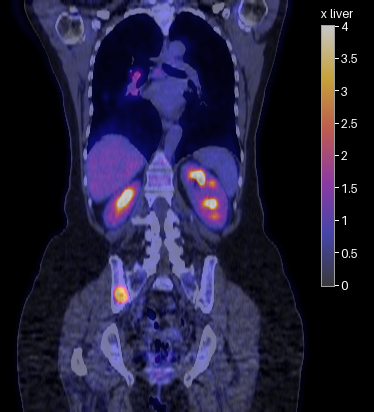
18F-FDG PET/CT, coronal slice; PET fused with CT.
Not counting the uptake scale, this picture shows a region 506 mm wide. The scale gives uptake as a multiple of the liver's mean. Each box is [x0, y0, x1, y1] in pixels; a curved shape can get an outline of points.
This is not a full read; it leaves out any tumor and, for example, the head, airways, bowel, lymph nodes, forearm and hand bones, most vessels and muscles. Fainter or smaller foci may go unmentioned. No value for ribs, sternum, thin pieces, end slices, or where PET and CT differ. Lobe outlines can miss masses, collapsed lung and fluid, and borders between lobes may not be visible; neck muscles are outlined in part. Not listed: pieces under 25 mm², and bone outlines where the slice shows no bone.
The plane lies in the middle of the trunk.
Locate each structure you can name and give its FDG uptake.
[{"structure": "left kidney", "location": "[180, 162, 226, 227]", "uptake": "mean uptake 1.9 times the liver's"}, {"structure": "right kidney", "location": "[103, 181, 140, 227]", "uptake": "mean uptake 3.0 times the liver's"}, {"structure": "liver", "location": "[87, 134, 143, 202]", "uptake": "here 1.1 times the whole liver's mean"}, {"structure": "left lower lobe", "location": "[176, 75, 239, 161]", "uptake": "mean uptake 0.3 times the liver's"}, {"structure": "right lower lobe", "location": "[87, 91, 161, 158]", "uptake": "mean uptake 0.4 times the liver's"}, {"structure": "right middle lobe", "location": "outline 114,84 126,84 126,90 116,90 115,93 109,93 108,96 104,96 103,99 100,99 99,102 93,105 92,94 99,94 100,91 108,91 109,87 113,87"}, {"structure": "left upper lobe", "location": "[169, 12, 233, 80]", "uptake": "mean uptake 0.2 times the liver's"}, {"structure": "right upper lobe", "location": "[92, 12, 162, 93]", "uptake": "mean uptake 0.2 times the liver's"}, {"structure": "spleen", "location": "[194, 147, 237, 196]", "uptake": "mean uptake 0.7 times the liver's"}, {"structure": "left atrium", "location": "[149, 81, 179, 111]", "uptake": "mean uptake 0.8 times the liver's"}, {"structure": "aorta", "location": "[164, 125, 182, 155] and [169, 41, 184, 55]", "uptake": "mean uptake 0.7 times the liver's"}, {"structure": "pulmonary artery", "location": "outline 174,62 185,62 185,65 188,66 189,69 194,69 197,75 196,80 191,77 190,72 187,71 186,68 175,68"}, {"structure": "left deep back muscles", "location": "[188, 237, 203, 249]"}, {"structure": "right deep back muscles", "location": "[133, 240, 140, 249]"}, {"structure": "left gluteus maximus", "location": "[229, 284, 258, 411]", "uptake": "mean uptake 0.3 times the liver's"}, {"structure": "right gluteus maximus", "location": "[61, 284, 92, 355]", "uptake": "mean uptake 0.3 times the liver's"}, {"structure": "left gluteus medius", "location": "[215, 265, 227, 324]", "uptake": "mean uptake 0.3 times the liver's"}, {"structure": "right gluteus medius", "location": "[92, 265, 110, 314]", "uptake": "mean uptake 0.3 times the liver's"}, {"structure": "left psoas", "location": "[176, 190, 183, 208]"}, {"structure": "right psoas", "location": "[133, 194, 143, 214]"}, {"structure": "left hip bone", "location": "outline 206,325 209,325 215,337 214,352 204,370 198,371 198,374 190,381 190,386 185,386 183,380 184,371 190,371 194,367 196,356 199,352 199,343", "uptake": "mean uptake 0.6 times the liver's"}, {"structure": "left ilium", "location": "[196, 256, 216, 311]", "uptake": "mean uptake 0.7 times the liver's"}, {"structure": "right hip bone", "location": "[101, 325, 132, 386]", "uptake": "mean uptake 0.6 times the liver's"}, {"structure": "right ilium", "location": "[109, 256, 129, 311]", "uptake": "mean uptake 0.9 times the liver's outside the focus"}, {"structure": "sacrum", "location": "[126, 262, 154, 299] and [173, 262, 197, 302] and [153, 278, 172, 289]", "uptake": "mean uptake 0.6 times the liver's"}, {"structure": "left clavicle", "location": "[213, 3, 223, 11]"}, {"structure": "right clavicle", "location": "[98, 12, 108, 18]"}, {"structure": "right femur", "location": "[71, 346, 86, 377]"}, {"structure": "left humerus", "location": "[238, 0, 267, 27]", "uptake": "mean uptake 0.2 times the liver's"}, {"structure": "right humerus", "location": "[56, 12, 83, 43]", "uptake": "mean uptake 0.2 times the liver's"}, {"structure": "left scapula", "location": "[238, 19, 250, 30] and [222, 9, 228, 18]"}, {"structure": "right scapula", "location": "[92, 19, 99, 30] and [70, 9, 75, 11]"}, {"structure": "vertebrae (parts of 9 levels)", "location": "[142, 0, 155, 2] and [157, 0, 172, 5] and [152, 6, 172, 21] and [158, 19, 171, 33] and [149, 153, 170, 168] and [144, 172, 173, 189] and [145, 194, 171, 205] and [164, 209, 179, 239] and [133, 212, 159, 239] and [174, 228, 179, 236] and [145, 231, 150, 239] and [150, 237, 160, 255] and [164, 240, 178, 258] and [146, 247, 149, 252] and [169, 247, 182, 264] and [147, 256, 158, 264]", "uptake": "mean uptake 0.9 times the liver's"}, {"structure": "right ribs", "location": "[124, 9, 152, 18] and [106, 28, 112, 33] and [95, 41, 99, 49] and [90, 56, 94, 65] and [89, 72, 91, 80] and [89, 87, 91, 96] and [89, 106, 92, 114] and [86, 128, 89, 136] and [84, 150, 86, 158] and [84, 175, 86, 186] and [89, 200, 90, 205]"}, {"structure": "left ribs", "location": "outline 174,6 185,6 186,9 198,9 198,11 201,12 201,15 204,16 204,18 199,18 198,15 193,15 192,11 185,11 184,8 182,9 182,11 174,11 and [214, 28, 220, 33] and [227, 41, 231, 49] and [232, 56, 235, 65] and [235, 72, 238, 80] and [235, 87, 237, 96] and [234, 103, 237, 114] and [236, 128, 239, 136] and [240, 150, 242, 161] and [239, 178, 241, 186] and [234, 203, 236, 208]"}]
On PET there is increased uptake at [188, 169, 215, 186] and [202, 197, 218, 217], in or next to the left kidney (highest among them: peak over 4 x liver, where the scale ends). On PET there is increased uptake at [114, 187, 135, 214], in or next to the right kidney (peak over 4 x liver, where the scale ends).
Focal uptake in the right ilium, at [114, 287, 127, 302]: peak uptake 3.7 times the liver's mean. Focal uptake in the right lung field, in or next to the right upper lobe, at [131, 69, 141, 77]: peak uptake 1.8 times the liver's mean. Focal uptake in the chest, right of the midline, next to the right lower lobe, at [135, 91, 137, 93]: peak uptake 1.4 times the liver's mean.